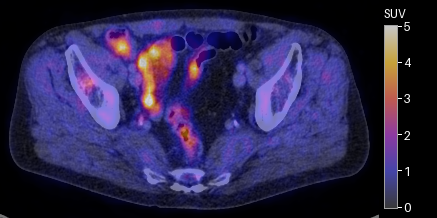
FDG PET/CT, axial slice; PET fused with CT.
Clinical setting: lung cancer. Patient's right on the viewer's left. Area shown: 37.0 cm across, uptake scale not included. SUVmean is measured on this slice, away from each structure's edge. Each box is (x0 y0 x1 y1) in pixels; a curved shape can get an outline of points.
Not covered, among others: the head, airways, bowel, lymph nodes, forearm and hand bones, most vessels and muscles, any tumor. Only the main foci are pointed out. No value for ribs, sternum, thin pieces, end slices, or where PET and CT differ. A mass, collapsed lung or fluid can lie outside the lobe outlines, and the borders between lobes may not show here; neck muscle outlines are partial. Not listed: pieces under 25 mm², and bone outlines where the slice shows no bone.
Pelvis.
On this slice:
- Left external iliac artery: (236 62 245 71)
- Right external iliac artery: (129 62 135 71)
- Left external iliac vein: (233 70 245 86)
- Right external iliac vein: (129 72 140 86)
- Left gluteus maximus: (235 132 343 188); SUVmean 0.5
- Right gluteus maximus: (33 125 143 189); SUVmean 0.6
- Left gluteus medius: (278 59 343 141); SUVmean 0.9
- Right gluteus medius: outline 36,58 45,64 57,100 84,129 94,133 97,140 72,132 52,131 36,120 29,80 29,65; SUVmean 0.9
- Left gluteus minimus: outline 312,53 323,58 314,94 294,120 286,121 290,107 303,91 306,61; SUVmean 1.1
- Right gluteus minimus: outline 49,52 60,55 68,83 85,105 91,121 73,111 59,94 47,60; SUVmean 1.1
- Left iliopsoas: (246 30 305 84); SUVmean 0.9
- Right iliopsoas: (67 33 125 84); SUVmean 1.0
- Left ilium: (256 43 302 131); SUVmean 1.1
- Right ilium: (65 44 118 128); SUVmean 1.3
- Sacrum: (171 169 206 191) and (144 169 164 183) and (210 173 229 185); SUVmean 1.0
There is increased uptake outside the named organs at (144 85 153 106), (139 56 147 71), (149 47 158 57) and (118 43 125 50) (highest among them: peak above SUV 5, the top of the scale).